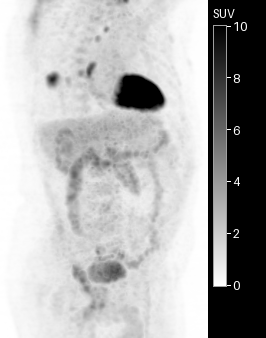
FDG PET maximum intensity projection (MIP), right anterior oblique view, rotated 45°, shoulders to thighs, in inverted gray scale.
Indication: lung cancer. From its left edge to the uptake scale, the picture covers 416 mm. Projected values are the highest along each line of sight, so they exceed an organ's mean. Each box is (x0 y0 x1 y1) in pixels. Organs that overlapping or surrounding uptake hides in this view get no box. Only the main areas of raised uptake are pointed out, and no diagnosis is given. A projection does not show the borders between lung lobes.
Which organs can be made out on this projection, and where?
| Structure | Location | Uptake |
|---|---|---|
| heart | (86 67 170 119) | peak above SUV 10, the top of the scale |
| right kidney | (48 124 85 185) | peak SUV 6.0 in this picture |
| left kidney | (98 140 142 197) | peak SUV 5.0 in this picture |
| urinary bladder | (86 257 127 284) | peak SUV 7.2 in this picture |
Focal uptake in the right lung field, in or next to the right lower lobe, at (45 71 60 87): peak SUV 8.7 in this picture. A focus of increased uptake lies in the chest, near the midline, at (85 61 98 76); peak SUV 7.5 in this picture. A focus of increased uptake lies in the lower neck, left of the midline, at (114 0 129 6); peak SUV 6.6 in this picture. Focal uptake in the chest, near the midline, at (103 26 110 33): peak SUV 5.0 in this picture. Focal uptake in the chest, right of the midline, at (76 70 87 79): peak SUV 4.4 in this picture. A focus of increased uptake lies in the chest, right of the midline, at (94 35 101 42); peak SUV 4.1 in this picture.
Further areas of uptake project over the abdomen or pelvis at (69 147 112 173), (72 266 87 283), (67 192 76 201) and (83 284 90 293); highest among them: peak SUV 5.9 in this picture.